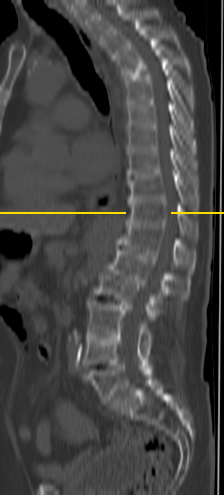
Sagittal CT along the spine; the yellow line, broken over the vertebra, marks the level of the next picture.
The line runs through the body of T11.
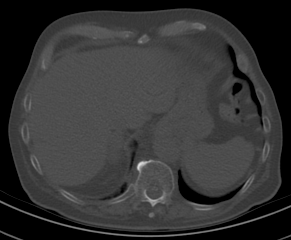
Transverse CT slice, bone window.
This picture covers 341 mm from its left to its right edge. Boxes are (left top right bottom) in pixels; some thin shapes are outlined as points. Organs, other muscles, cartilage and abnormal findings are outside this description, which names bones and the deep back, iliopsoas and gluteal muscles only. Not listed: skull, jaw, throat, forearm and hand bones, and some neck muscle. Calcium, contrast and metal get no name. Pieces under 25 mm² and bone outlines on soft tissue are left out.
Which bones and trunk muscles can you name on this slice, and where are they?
| Structure | Location |
|---|---|
| part of T10 | (149 213 153 217) |
| T11 vertebra | (131 160 173 205) |
| left 8th rib | (263 117 269 131) |
| left 9th rib | (262 144 269 160) |
| left 10th rib | (241 176 253 192) |
| left 11th rib | (188 203 212 209) |
| right 7th rib | (24 94 30 110) |
| right 8th rib | (22 125 28 143) |
| right 9th rib | (31 156 41 174) |
| right 10th rib | (61 190 81 204) |
| right 11th rib | (111 192 127 203) |
| left deep back muscles | (157 205 194 218) |
| right deep back muscles | (107 203 147 215) |